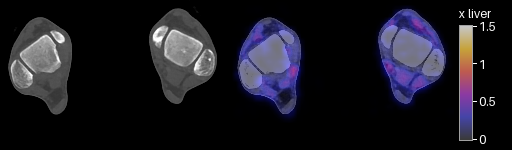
18F-FDG PET/CT, axial view (bone window); left: CT; right: fused PET/CT.
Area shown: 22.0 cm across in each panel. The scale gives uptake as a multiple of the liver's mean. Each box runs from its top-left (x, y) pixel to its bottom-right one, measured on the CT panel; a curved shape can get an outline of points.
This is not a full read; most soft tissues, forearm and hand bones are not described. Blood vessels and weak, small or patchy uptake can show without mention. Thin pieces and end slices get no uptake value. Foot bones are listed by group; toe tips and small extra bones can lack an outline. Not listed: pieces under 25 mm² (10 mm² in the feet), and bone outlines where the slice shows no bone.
Ankle or foot level.
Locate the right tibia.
At (50, 30) to (66, 49).
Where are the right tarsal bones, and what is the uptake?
At (19, 33) to (60, 73); mean uptake 0.1 times the liver's.
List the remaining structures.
Right fibula: (10, 59) to (33, 87); mean uptake 0.1 times the liver's
Left tibia: (153, 25) to (170, 49)
Left tarsal bones: (162, 28) to (202, 67); mean uptake 0.1 times the liver's
Left fibula: (193, 48) to (215, 75); mean uptake 0.1 times the liver's